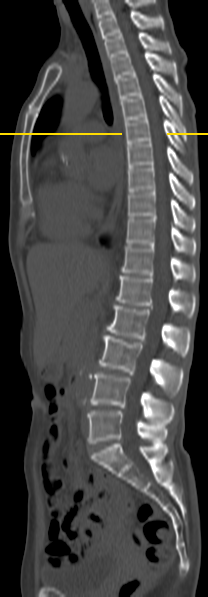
Sagittal CT along the spine; the yellow line, broken over the vertebra, marks the level of the next picture.
The slice is at T7.
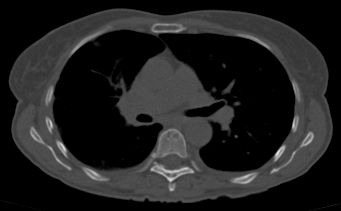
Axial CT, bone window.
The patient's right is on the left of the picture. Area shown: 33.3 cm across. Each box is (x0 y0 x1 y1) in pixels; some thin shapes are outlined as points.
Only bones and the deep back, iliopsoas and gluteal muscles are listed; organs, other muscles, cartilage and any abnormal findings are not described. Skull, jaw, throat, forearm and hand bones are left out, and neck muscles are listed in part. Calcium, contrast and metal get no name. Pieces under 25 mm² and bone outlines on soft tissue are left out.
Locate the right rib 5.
At (46 117 52 133).
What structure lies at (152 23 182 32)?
Sternum.
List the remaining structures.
Right rib 6: (57 142 67 158)
Left rib 7: (231 173 256 182)
Right paraspinal muscles: (133 174 166 192)
Left rib 6: (274 145 284 161)
Right scapula: (30 128 70 169)
Left rib 4: (293 82 299 101)
Right rib 7: (83 168 109 179)
Right rib 4: (45 86 52 105)
Left rib 5: (291 116 298 132)
Right rib 3: (70 33 99 55)
Left rib 3: (239 34 270 49)
Part of T6: (168 183 175 190)
T7: (157 130 186 156) and (150 165 193 181)
Left scapula: (271 132 313 172)
Left paraspinal muscles: (177 177 215 193)